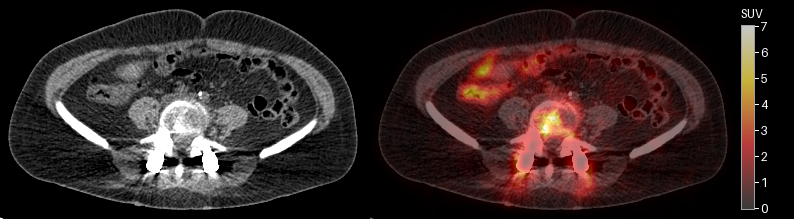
[18F]FDG PET/CT, axial slice; left: CT; right: fused PET/CT.
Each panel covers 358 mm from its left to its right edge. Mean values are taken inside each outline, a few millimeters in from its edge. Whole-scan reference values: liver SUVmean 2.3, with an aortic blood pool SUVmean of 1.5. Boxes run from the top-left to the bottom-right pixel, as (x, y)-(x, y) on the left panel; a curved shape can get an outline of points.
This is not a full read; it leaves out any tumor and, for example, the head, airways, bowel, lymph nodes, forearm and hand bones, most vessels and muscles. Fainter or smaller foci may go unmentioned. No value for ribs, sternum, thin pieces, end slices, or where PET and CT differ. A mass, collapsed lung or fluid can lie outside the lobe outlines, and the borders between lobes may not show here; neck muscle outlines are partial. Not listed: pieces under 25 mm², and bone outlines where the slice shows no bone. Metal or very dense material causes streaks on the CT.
Lower abdomen, at the iliac crests.
| Structure | Location | Uptake |
|---|---|---|
| liver | (119, 62)-(143, 78) | - |
| left common iliac artery | (199, 91)-(209, 101) | - |
| right common iliac artery | (176, 85)-(187, 92) | - |
| left common iliac vein | (180, 93)-(196, 100) | - |
| right common iliac vein | (162, 93)-(173, 103) | - |
| left deep back muscles | (187, 162)-(250, 192) | SUVmean about 1.2 |
| right deep back muscles | (114, 151)-(173, 189) | SUVmean about 1.3 |
| left psoas | (216, 105)-(246, 130) | SUVmean about 0.8 |
| right psoas | (130, 97)-(158, 127) | SUVmean about 0.7 |
| left ilium | outline (313, 119) (316, 121) (312, 129) (301, 138) (278, 152) (259, 157) (260, 151) (264, 148) (295, 133) | - |
| right ilium | outline (56, 101) (61, 102) (77, 121) (102, 137) (110, 149) (88, 140) (63, 120) (57, 112) | - |
| vertebrae (parts of two levels) | outline (176, 101) (186, 101) (189, 102) (191, 105) (193, 105) (193, 107) (190, 107) (184, 113) (186, 114) (187, 118) (189, 119) (190, 124) (193, 127) (199, 127) (199, 129) (201, 130) (199, 131) (199, 135) (203, 137) (204, 141) (216, 142) (217, 144) (223, 145) (226, 149) (224, 150) (217, 150) (216, 147) (211, 146) (207, 141) (204, 144) (204, 146) (200, 149) (195, 144) (191, 144) (193, 143) (194, 139) (197, 136) (195, 133) (170, 132) (169, 133) (169, 138) (172, 141) (172, 144) (164, 143) (165, 139) (163, 136) (159, 140) (157, 140) (156, 143) (153, 143) (152, 141) (148, 141) (147, 143) (140, 143) (140, 139) (144, 139) (145, 137) (150, 136) (151, 134) (155, 134) (159, 130) (160, 117) (162, 116) (162, 113) (164, 112) (165, 108) (168, 105) (170, 105) (173, 102) and (165, 145)-(170, 155) and (191, 148)-(199, 155) and (176, 165)-(183, 175) | - |
A focus of increased uptake lies in the spine, at (169, 112)-(189, 136); peak over SUV 7, where the scale ends.
Further areas of uptake in the abdomen or pelvis: (95, 88)-(114, 97) and (107, 65)-(118, 75); brightest of these: peak SUV 5.5 in this picture.